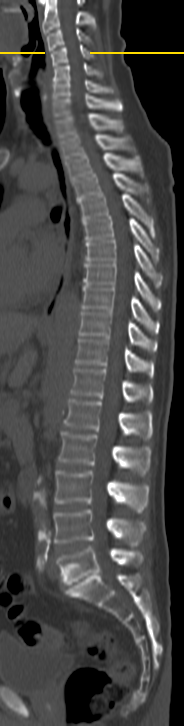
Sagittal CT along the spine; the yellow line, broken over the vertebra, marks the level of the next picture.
The slice is at C4.
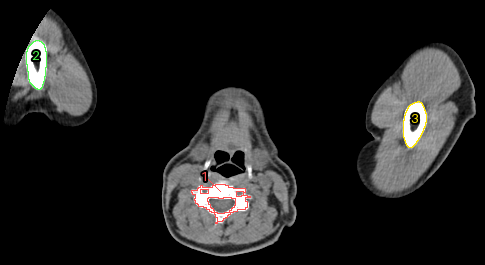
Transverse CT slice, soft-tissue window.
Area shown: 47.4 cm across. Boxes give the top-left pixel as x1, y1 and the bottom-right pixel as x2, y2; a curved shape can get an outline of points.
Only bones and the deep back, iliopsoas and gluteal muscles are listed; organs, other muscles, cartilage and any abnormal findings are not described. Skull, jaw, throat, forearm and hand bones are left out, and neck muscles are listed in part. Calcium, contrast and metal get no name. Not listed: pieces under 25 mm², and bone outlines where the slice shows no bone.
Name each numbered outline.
1: C4 vertebra
2: right humerus
3: left humerus